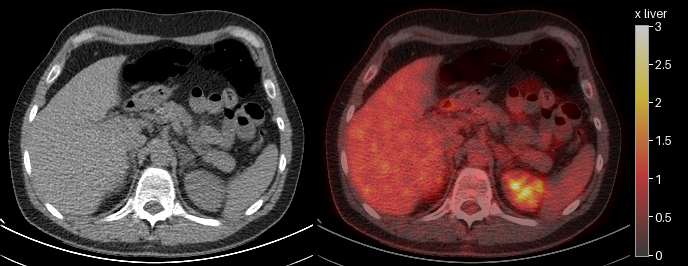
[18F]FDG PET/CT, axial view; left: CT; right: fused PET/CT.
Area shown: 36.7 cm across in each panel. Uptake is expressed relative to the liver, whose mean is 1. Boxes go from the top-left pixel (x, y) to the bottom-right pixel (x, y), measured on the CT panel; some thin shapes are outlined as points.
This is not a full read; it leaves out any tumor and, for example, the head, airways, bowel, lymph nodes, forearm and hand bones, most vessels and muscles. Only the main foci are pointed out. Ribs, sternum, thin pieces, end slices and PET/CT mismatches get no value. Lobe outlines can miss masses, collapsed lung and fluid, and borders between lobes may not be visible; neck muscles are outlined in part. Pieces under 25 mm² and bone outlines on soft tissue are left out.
Abdomen.
| Structure | Location | Uptake |
|---|---|---|
| left adrenal gland | (180, 152) to (193, 164) | - |
| right adrenal gland | (126, 152) to (134, 167) | - |
| left kidney | (184, 171) to (221, 210) | mean uptake 1.7 times the liver's |
| liver | (29, 54) to (138, 214) | mean uptake on this slice 1.0 times the whole liver's mean |
| pancreas | (148, 101) to (191, 132) and (199, 148) to (234, 171) | mean uptake 0.6 times the liver's |
| spleen | (222, 144) to (278, 216) | mean uptake 0.7 times the liver's |
| stomach | (133, 85) to (172, 107) | mean uptake 0.6 times the liver's |
| aorta | (151, 143) to (173, 165) | mean uptake 0.7 times the liver's |
| inferior vena cava | (125, 134) to (146, 150) | mean uptake 0.7 times the liver's |
| portal and splenic vein | (103, 116) to (145, 128) and (171, 122) to (182, 133) | - |
| left deep back muscles | (156, 221) to (219, 244) | mean uptake 0.3 times the liver's |
| right deep back muscles | (82, 220) to (147, 240) | mean uptake 0.3 times the liver's |
| vertebra | (132, 169) to (173, 225) | mean uptake 0.7 times the liver's |
| right ribs | (47, 67) to (59, 81) and (29, 105) to (36, 120) and (24, 151) to (29, 173) and (105, 200) to (133, 220) and (46, 204) to (61, 218) | - |
| left ribs | (265, 82) to (275, 97) and (277, 118) to (283, 129) and (280, 155) to (285, 170) and (247, 201) to (262, 214) and outline (176, 204) (187, 215) (216, 220) (219, 224) (204, 224) (182, 214) (176, 214) (174, 212) | - |
Increased uptake in or close to the left kidney lies at (194, 182) to (202, 189) and (202, 187) to (213, 198); brightest of these: peak uptake 2.9 times the liver's mean.